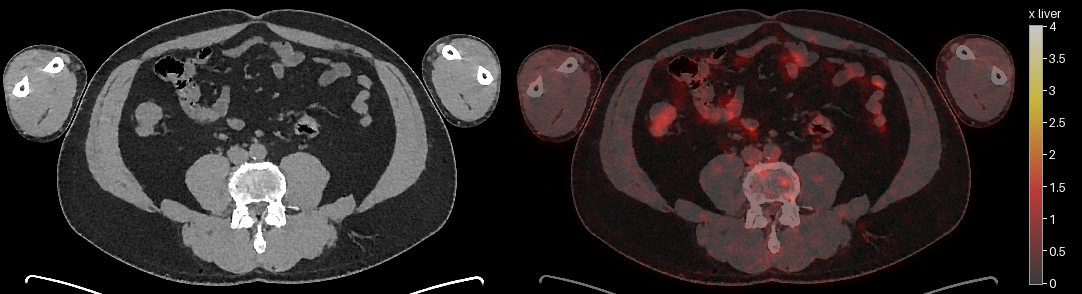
[18F]FDG PET/CT, axial view; CT on the left, PET fused with CT on the right.
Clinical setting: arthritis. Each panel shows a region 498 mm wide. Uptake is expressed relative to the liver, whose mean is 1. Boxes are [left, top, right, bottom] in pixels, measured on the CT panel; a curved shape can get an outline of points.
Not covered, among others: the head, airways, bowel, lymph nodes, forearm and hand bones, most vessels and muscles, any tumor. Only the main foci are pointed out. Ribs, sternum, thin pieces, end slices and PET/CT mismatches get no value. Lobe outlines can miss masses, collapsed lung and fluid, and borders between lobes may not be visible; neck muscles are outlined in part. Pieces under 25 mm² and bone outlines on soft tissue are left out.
The slice passes through the abdomen.
Aorta, [249, 143, 266, 159], mean uptake 0.5 times the liver's. The inferior vena cava is at [227, 147, 248, 163], mean uptake 0.6 times the liver's. Left deep back muscles [268, 215, 330, 267]: mean uptake 0.2 times the liver's. The right deep back muscles are at [184, 222, 253, 269], mean uptake 0.2 times the liver's. The left psoas is at [281, 153, 323, 206], mean uptake 0.2 times the liver's. Right psoas [191, 156, 228, 209]: mean uptake 0.2 times the liver's. The vertebrae (parts of two levels) are at [229, 164, 298, 228] and [267, 215, 278, 225] and [239, 216, 251, 226] and [256, 232, 264, 251], mean uptake 0.5 times the liver's.